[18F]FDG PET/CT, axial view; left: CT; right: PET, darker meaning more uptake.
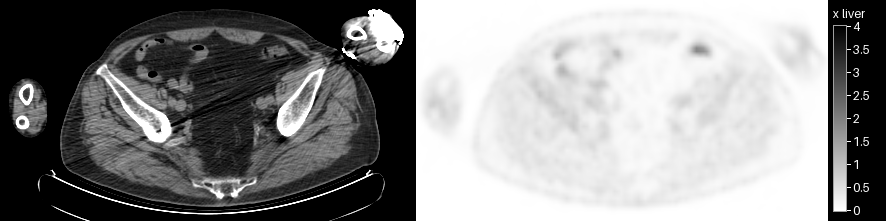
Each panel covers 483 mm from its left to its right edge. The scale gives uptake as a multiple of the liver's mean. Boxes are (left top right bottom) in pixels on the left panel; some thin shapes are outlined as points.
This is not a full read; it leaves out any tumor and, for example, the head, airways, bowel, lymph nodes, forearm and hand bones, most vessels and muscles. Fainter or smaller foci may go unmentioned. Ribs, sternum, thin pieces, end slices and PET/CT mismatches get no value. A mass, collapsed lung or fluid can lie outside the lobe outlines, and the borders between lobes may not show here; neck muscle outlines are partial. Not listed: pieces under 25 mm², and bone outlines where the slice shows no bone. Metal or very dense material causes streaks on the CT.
The slice passes through the pelvis.
[{"structure": "left iliac artery", "location": "(266 95 273 103)"}, {"structure": "right iliac artery", "location": "(168 98 175 106)"}, {"structure": "left iliac vein", "location": "(256 98 267 109)"}, {"structure": "right iliac vein", "location": "(175 101 185 110)"}, {"structure": "left gluteus maximus", "location": "(260 126 350 188)", "uptake": "mean uptake 0.3 times the liver's"}, {"structure": "right gluteus maximus", "location": "(88 135 193 193)", "uptake": "mean uptake 0.4 times the liver's"}, {"structure": "left gluteus medius", "location": "outline 342,75 349,79 353,90 349,122 298,141 304,130 323,113 333,99 337,81", "uptake": "mean uptake 0.4 times the liver's"}, {"structure": "right gluteus medius", "location": "(84 88 133 142)", "uptake": "mean uptake 0.4 times the liver's"}, {"structure": "left gluteus minimus", "location": "outline 332,70 340,75 318,114 305,125 323,78", "uptake": "mean uptake 0.4 times the liver's"}, {"structure": "right gluteus minimus", "location": "outline 98,80 140,126 141,133 130,128 113,111 96,87", "uptake": "mean uptake 0.4 times the liver's"}, {"structure": "left iliopsoas", "location": "outline 314,57 320,60 319,66 306,75 285,101 279,102 275,97 275,88 279,81 288,72", "uptake": "mean uptake 0.4 times the liver's"}, {"structure": "right iliopsoas", "location": "(119 74 166 109)", "uptake": "mean uptake 0.5 times the liver's"}, {"structure": "left hip bone", "location": "(277 68 324 136)", "uptake": "mean uptake 0.5 times the liver's"}, {"structure": "right hip bone", "location": "outline 102,65 136,97 166,117 170,133 164,141 150,139 143,127 125,110 112,88 96,73", "uptake": "mean uptake 0.6 times the liver's"}, {"structure": "sacrum", "location": "(193 177 255 197)", "uptake": "mean uptake 0.1 times the liver's"}]